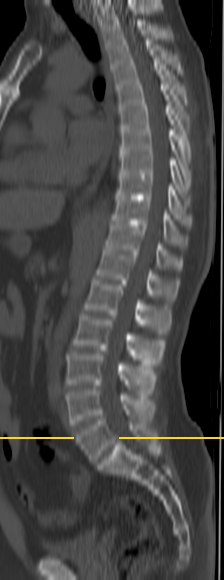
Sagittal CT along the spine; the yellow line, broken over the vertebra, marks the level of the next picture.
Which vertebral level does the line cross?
The slice is at L5.
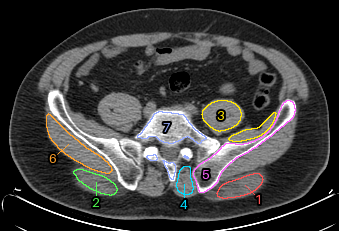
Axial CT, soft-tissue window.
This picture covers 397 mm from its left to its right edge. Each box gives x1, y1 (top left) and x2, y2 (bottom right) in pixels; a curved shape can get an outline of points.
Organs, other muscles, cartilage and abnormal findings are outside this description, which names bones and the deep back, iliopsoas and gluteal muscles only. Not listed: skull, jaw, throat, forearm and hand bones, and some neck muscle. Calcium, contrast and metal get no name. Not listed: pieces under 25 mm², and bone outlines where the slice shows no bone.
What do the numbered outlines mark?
1: left gluteus maximus
2: right gluteus maximus
3: left psoas and iliacus
4: left deep back muscles
5: left ilium
6: right gluteus medius
7: L5 vertebra
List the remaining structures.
Right ilium: outline 52,91 59,92 68,116 80,130 96,138 117,141 121,152 140,171 134,189 125,187 118,180 112,164 53,114 48,101
Sacrum: x1=120 y1=139 x2=154 y2=157 and x1=200 y1=138 x2=218 y2=153 and x1=184 y1=152 x2=190 y2=156
Right deep back muscles: x1=140 y1=164 x2=164 y2=194
Left gluteus medius: outline 290,122 294,124 291,140 275,160 241,174 228,174 228,170 235,163 267,143
Right psoas: x1=100 y1=94 x2=139 y2=126
Right iliacus: x1=72 y1=113 x2=114 y2=137